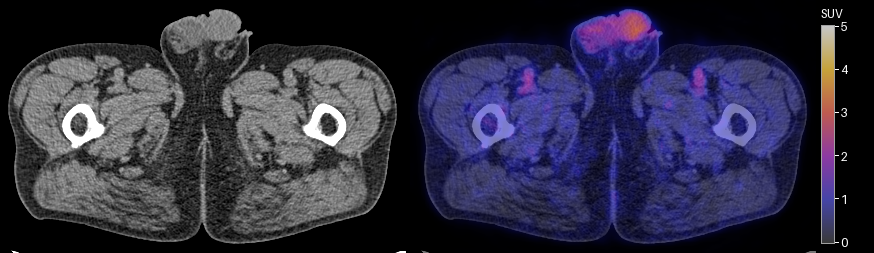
PET/CT with FDG, axial view; left: CT; right: fused PET/CT.
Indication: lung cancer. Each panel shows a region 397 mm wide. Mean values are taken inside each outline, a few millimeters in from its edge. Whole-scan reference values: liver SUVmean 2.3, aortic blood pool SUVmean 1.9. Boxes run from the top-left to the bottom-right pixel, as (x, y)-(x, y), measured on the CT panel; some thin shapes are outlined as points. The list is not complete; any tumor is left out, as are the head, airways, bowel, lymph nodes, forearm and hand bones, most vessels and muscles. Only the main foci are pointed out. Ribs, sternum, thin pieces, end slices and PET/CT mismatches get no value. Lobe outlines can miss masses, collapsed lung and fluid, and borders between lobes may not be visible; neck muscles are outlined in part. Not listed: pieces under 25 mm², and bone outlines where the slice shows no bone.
Upper thighs.
Outlined structures:
- Left gluteus maximus: (237, 166)-(361, 227); SUVmean 0.5
- Right gluteus maximus: (45, 165)-(173, 225); SUVmean 0.4
- Left femur: (303, 103)-(345, 145); SUVmean 0.8
- Right femur: (62, 103)-(104, 147); SUVmean 1.0